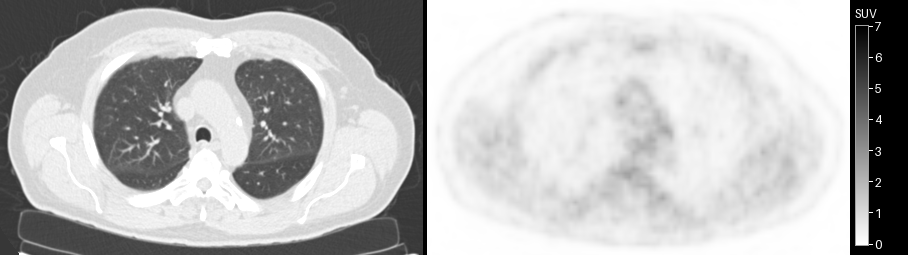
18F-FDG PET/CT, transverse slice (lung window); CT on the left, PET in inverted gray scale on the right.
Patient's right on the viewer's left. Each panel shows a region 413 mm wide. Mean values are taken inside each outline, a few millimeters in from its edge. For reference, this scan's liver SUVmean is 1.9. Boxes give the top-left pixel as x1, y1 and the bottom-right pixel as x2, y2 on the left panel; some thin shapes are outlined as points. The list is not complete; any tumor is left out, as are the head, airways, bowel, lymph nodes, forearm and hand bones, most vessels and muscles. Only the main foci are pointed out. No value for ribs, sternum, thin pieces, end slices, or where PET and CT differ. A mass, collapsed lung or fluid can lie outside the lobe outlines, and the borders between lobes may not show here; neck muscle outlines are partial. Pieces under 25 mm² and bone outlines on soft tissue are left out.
The slice passes through the chest.
[{"structure": "left lower lobe", "location": "x1=232 y1=153 x2=317 y2=198", "uptake": "SUVmean 0.5, well below the liver"}, {"structure": "right lower lobe", "location": "x1=110 y1=163 x2=185 y2=190"}, {"structure": "left upper lobe", "location": "x1=235 y1=59 x2=323 y2=161", "uptake": "SUVmean 0.4, well below the liver"}, {"structure": "right upper lobe", "location": "x1=94 y1=56 x2=202 y2=172", "uptake": "SUVmean 0.4, well below the liver"}, {"structure": "aorta", "location": "x1=192 y1=80 x2=246 y2=166", "uptake": "SUVmean 1.4, below the liver"}, {"structure": "left deep back muscles", "location": "x1=207 y1=200 x2=237 y2=224", "uptake": "SUVmean 0.9"}, {"structure": "right deep back muscles", "location": "x1=164 y1=199 x2=197 y2=221", "uptake": "SUVmean 0.9"}, {"structure": "left scapula", "location": "outline 354,154 364,157 364,165 353,170 346,183 335,193 317,199 309,207 305,219 302,222 299,221 314,199 334,191 342,184 350,170 351,157"}, {"structure": "right scapula", "location": "outline 55,137 64,138 70,171 82,186 94,194 99,210 96,208 91,193 78,186 70,176 63,154 50,144 50,140"}, {"structure": "vertebrae (parts of two levels)", "location": "outline 203,150 208,152 197,157 199,166 203,165 209,173 216,174 220,189 231,197 231,209 227,209 213,193 207,195 212,180 205,175 194,184 202,193 200,195 194,192 180,203 171,201 174,191 191,183 192,160 and x1=198 y1=151 x2=219 y2=166 and x1=200 y1=205 x2=205 y2=219", "uptake": "SUVmean 1.6"}, {"structure": "right ribs", "location": "x1=101 y1=54 x2=131 y2=79 and x1=84 y1=125 x2=99 y2=167 and outline 184,170 187,174 185,183 177,186 169,197 148,206 130,203 130,199 135,196 156,193 167,187"}, {"structure": "left ribs", "location": "x1=295 y1=62 x2=323 y2=98 and outline 320,165 319,172 307,192 292,201 298,185 and outline 223,171 227,173 229,181 256,205 256,209 241,209 220,184"}]